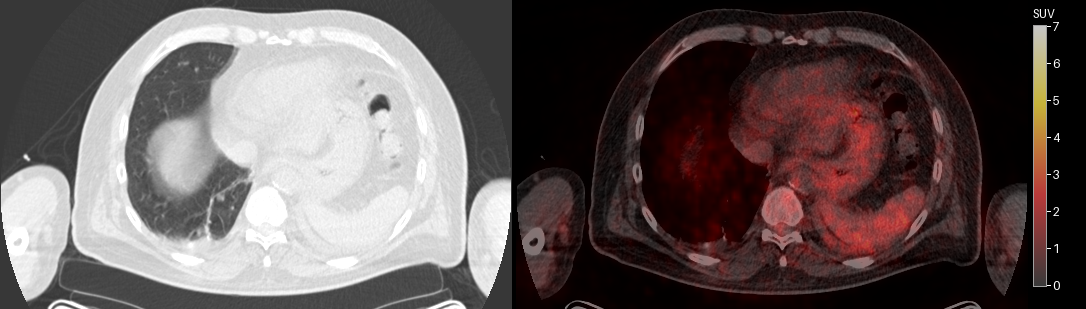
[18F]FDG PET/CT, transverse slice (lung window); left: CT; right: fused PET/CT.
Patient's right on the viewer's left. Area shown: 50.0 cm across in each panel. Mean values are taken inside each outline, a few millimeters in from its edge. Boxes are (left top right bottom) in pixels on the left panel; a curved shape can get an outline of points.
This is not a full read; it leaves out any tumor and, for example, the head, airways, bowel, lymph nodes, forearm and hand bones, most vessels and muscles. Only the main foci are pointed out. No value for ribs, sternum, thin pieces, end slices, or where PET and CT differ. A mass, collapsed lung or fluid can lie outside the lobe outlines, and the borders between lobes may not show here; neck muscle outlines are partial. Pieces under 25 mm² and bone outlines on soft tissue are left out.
Level of the lung bases and upper abdomen.
Outlined structures:
- Liver: (297 117 320 150)
- Lower lobe of the right lung: (124 95 251 248); mean SUV 0.4
- Middle lobe of the right lung: (132 41 237 111); mean SUV 0.3
- Spleen: (304 186 408 248); mean SUV 1.8
- Stomach with its contents: (301 98 370 202); mean SUV 1.6
- Right atrium: (231 114 253 133)
- Right ventricle: (243 63 320 119); mean SUV 0.9
- Aorta: (272 166 300 192); mean SUV 1.1
- IVC: (226 140 256 162); mean SUV 1.1
- Left paraspinal muscles: (272 246 319 274); mean SUV 0.6
- Right paraspinal muscles: (208 245 260 276); mean SUV 0.5
- Right humerus: (6 228 27 255); mean SUV 0.3
- Vertebrae (parts of two levels): (245 188 286 226) and (245 231 286 249) and (264 256 269 266); mean SUV 1.4
- Right ribs: (143 40 174 71) and (120 117 126 139) and (117 165 125 182) and (127 208 140 231) and (174 254 203 264)
- Left ribs: (368 43 394 65) and (417 109 425 134) and (417 160 425 182) and (389 211 410 239) and (328 258 356 267)